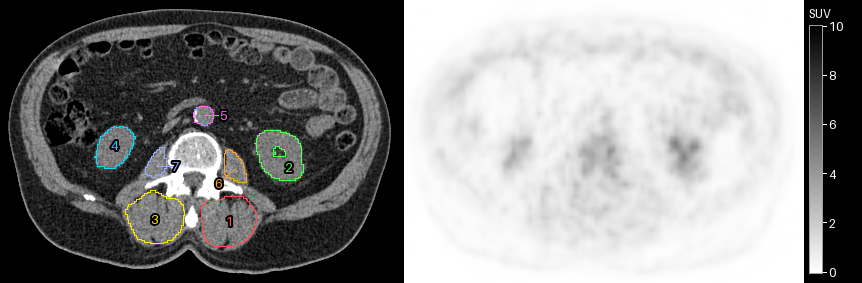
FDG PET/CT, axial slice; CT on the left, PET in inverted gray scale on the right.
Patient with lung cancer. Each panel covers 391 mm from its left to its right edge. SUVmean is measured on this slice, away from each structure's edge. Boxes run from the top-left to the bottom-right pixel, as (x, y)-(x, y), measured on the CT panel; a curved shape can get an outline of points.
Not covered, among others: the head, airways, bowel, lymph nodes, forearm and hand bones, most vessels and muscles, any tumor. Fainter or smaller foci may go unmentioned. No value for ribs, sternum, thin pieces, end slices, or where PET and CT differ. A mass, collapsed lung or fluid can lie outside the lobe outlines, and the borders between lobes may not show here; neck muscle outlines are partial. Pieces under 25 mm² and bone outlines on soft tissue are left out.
Abdomen.
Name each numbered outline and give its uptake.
1: left deep back muscles, SUVmean 1.0
2: left kidney, SUVmean 2.7
3: right deep back muscles, SUVmean 1.1
4: right kidney, SUVmean 2.2
5: aorta, SUVmean 1.6
6: left psoas, SUVmean 1.0
7: right psoas, SUVmean 1.1
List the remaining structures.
Inferior vena cava: (165, 119)-(176, 128)
Vertebrae (parts of two levels): (145, 133)-(241, 197) and (177, 186)-(189, 194) and (199, 187)-(209, 197) and (187, 209)-(196, 226); SUVmean 2.7
Right rib: (85, 195)-(93, 198)
On PET there is increased uptake at (267, 139)-(283, 162) and (286, 144)-(292, 150), in or next to the left kidney (highest among them: peak SUV 4.9 in this picture).